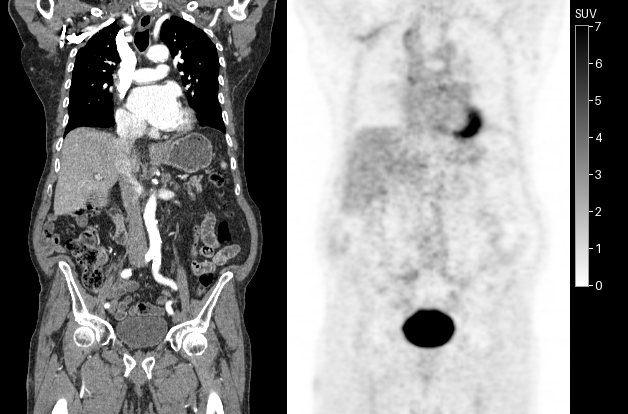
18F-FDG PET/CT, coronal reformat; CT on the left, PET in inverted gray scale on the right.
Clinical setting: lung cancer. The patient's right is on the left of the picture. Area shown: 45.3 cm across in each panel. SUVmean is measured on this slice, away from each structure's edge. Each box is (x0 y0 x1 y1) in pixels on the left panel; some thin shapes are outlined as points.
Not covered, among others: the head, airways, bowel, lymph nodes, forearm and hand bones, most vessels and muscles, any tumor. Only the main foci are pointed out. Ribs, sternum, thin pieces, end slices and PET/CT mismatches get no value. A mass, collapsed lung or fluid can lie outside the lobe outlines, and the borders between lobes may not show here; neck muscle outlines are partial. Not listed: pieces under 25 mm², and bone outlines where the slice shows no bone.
The plane lies in the middle of the trunk.
Left adrenal gland: (165 174 169 181). Urinary bladder (116 315 166 346): peak above SUV 7, the top of the scale. The liver is at (53 127 118 214) and (130 154 139 173), SUVmean 2.2. The left lower lobe is at (196 106 225 131), SUVmean 0.6, well below the liver. Right lower lobe (64 107 113 135): SUVmean 0.5, well below the liver. Right middle lobe, (67 81 111 112), SUVmean 0.8, well below the liver. The left upper lobe is at (160 16 218 110), SUVmean 0.6, well below the liver. The right upper lobe is at (71 22 118 81), SUVmean 0.7, well below the liver. The pancreas is at (183 175 200 194), SUVmean 1.2, below the liver. The spleen is at (221 162 225 166). Stomach (155 132 211 172): SUVmean 1.6; in or next to it: peak above SUV 7, the top of the scale. The myocardium is at (169 104 195 135), above SUV 7, the top of the scale. The left atrium is at (128 85 177 127), SUVmean 2.4, similar to the liver. Right atrium (116 108 143 133): SUVmean 2.2, similar to the liver. Left ventricle, (167 108 185 129), SUVmean 3.2, above the liver. The aorta is at (144 195 160 251) and (145 44 167 60), SUVmean 2.0, similar to the liver. The left iliac artery is at outline 154,256 154,261 158,269 157,271 166,283 156,281 154,277 152,271 and (166 307 173 313). Right iliac artery at (121 267 131 277) and (104 302 109 307). Right common iliac artery at (144 252 153 262). Left external iliac or femoral vein at (172 310 179 322). The right common iliac vein is at (128 255 141 264). The right iliac vein is at (108 303 115 312). The inferior vena cava is at (116 125 146 253), SUVmean 1.7, below the liver. The portal and splenic vein is at (95 174 101 178) and (179 175 186 178). The pulmonary artery is at (132 63 167 81), SUVmean 2.3, similar to the liver. The left gluteus medius is at (226 288 237 329), SUVmean 0.8. Right gluteus medius at (46 288 56 316). Left gluteus minimus, (213 289 228 336), SUVmean 0.8. Right gluteus minimus (57 275 68 320): SUVmean 0.7. The left iliopsoas is at outline 179,271 185,280 188,298 191,300 203,297 216,282 215,287 199,311 195,316 187,320 180,318 181,304 177,281 and (198 348 215 381), SUVmean 0.7. Right iliopsoas, (76 280 110 315) and (67 348 82 367), SUVmean 0.8. Left ilium and acetabulum, outline 226,271 231,273 231,277 221,286 210,310 206,328 204,330 191,331 184,341 180,343 179,348 175,350 167,341 164,341 168,331 179,323 196,318 220,277, SUVmean 0.9. The left pubic bone is at (141 355 153 378), SUVmean 1.4. Right hip bone around the acetabulum outline 61,261 68,265 71,277 86,311 111,325 115,336 113,341 103,344 98,343 95,335 93,336 89,329 79,324 76,320 67,280 59,266: SUVmean 0.9. Right pubic bone at (123 353 135 375). Left clavicle: (187 1 196 10). The right clavicle is at (91 7 100 16). Left femur (182 332 206 356) and (206 390 223 413): SUVmean 0.6. The right femur is at (73 325 94 347) and (51 397 66 413), SUVmean 0.7. The left humerus is at (228 0 248 20), SUVmean 0.7. The right humerus is at (37 0 52 18), SUVmean 0.6. The vertebrae (parts of two levels) are at (139 0 157 2) and (141 4 155 10). Right ribs: (102 18 113 25) and (83 31 92 39) and (70 48 76 56) and (67 63 72 71) and (65 79 70 88) and (63 98 67 106) and (63 115 67 126) and (56 138 62 149) and (55 159 58 171) and (48 185 50 194). Left ribs at (183 12 193 21) and (204 29 212 36) and (216 44 221 49) and (219 57 223 65) and (218 76 223 84) and (218 93 223 103) and (222 111 227 124) and (226 134 231 146) and (231 158 234 168) and (235 184 239 193).
There is a focus of increased uptake in the chest, right of the midline, next to the right upper lobe (peak SUV 3.9 in this picture), at (118 31 123 36).